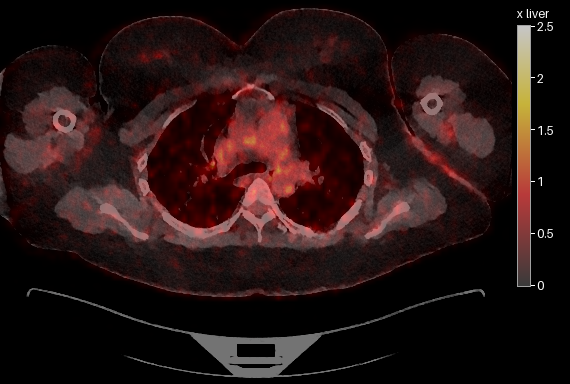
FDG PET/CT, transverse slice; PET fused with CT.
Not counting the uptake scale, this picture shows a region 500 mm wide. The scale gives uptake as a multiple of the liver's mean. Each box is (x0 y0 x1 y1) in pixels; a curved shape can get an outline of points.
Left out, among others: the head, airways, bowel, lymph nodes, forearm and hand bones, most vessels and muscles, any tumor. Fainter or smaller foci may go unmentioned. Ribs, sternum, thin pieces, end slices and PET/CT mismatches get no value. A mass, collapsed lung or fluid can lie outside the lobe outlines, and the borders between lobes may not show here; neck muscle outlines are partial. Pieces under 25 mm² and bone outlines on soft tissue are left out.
The slice passes through the chest.
On this slice:
Lower lobe of the left lung: (279 191 346 228); about 0.3 x liver
Lower lobe of the right lung: (183 186 243 228)
Upper lobe of the left lung: (298 100 364 210); about 0.3 x liver
Upper lobe of the right lung: (147 96 235 220); about 0.3 x liver
Aorta: (230 119 255 148) and (272 174 295 197); about 0.8 x liver
Pulmonary artery: (258 110 303 179); about 0.8 x liver
Left paraspinal muscles: (263 224 290 245); about 0.2 x liver
Right paraspinal muscles: (226 223 254 242); about 0.3 x liver
Left humerus: (422 91 443 113); about 0.2 x liver
Right humerus: (52 108 74 131); about 0.3 x liver
Left scapula: outline 401,203 407,203 409,210 391,219 377,236 368,237 367,234 375,231 390,216 394,208
Right scapula: outline 104,203 112,206 130,228 143,232 146,235 145,239 133,236 122,222 104,214 100,210
Sternum: (233 85 272 98)
Vertebrae (parts of two levels): (242 180 274 205) and (242 211 254 217) and (262 211 274 219) and (244 217 272 242) and (276 221 286 233); about 0.8 x liver
Right ribs: (163 106 191 128) and (138 153 146 171) and (140 180 148 195) and outline 242,205 241,211 227,229 205,237 186,234 163,217 165,212 183,224 207,229 229,220
Left ribs: (318 106 347 128) and (360 143 370 162) and (365 170 371 185) and (329 201 360 232) and outline 274,203 285,217 300,226 317,230 317,234 323,233 323,236 320,237 316,234 308,236 290,230 275,213